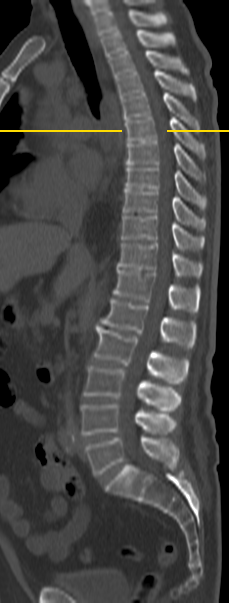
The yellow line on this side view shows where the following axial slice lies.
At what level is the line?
The line crosses the T6 vertebral body.
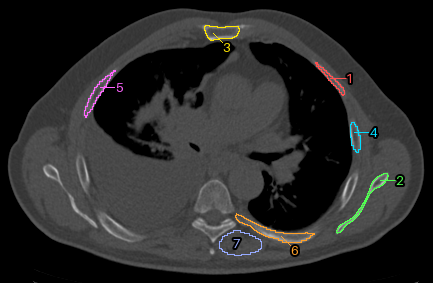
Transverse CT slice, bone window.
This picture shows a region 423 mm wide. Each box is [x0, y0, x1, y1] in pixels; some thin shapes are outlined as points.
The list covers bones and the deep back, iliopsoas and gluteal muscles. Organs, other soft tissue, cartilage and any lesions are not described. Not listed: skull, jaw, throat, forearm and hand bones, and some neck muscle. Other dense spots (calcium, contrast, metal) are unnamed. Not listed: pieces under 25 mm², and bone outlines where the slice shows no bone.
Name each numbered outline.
1: left 4th rib
2: left scapula
3: sternum
4: left 5th rib
5: right 4th rib
6: left 7th rib
7: left deep back muscles
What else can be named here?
T6 vertebra: [194, 179, 232, 212] and outline 196,219 208,226 220,226 230,221 233,221 235,226 222,232 213,242 209,235 191,225
Left 6th rib: [339, 173, 357, 209]
Right 5th rib: [76, 156, 89, 194]
Right 6th rib: outline 101,213 109,216 124,229 144,237 133,242 116,237 102,225 99,218
Right scapula: outline 46,164 57,169 63,186 73,197 77,208 95,221 97,226 73,209 66,191 57,181 44,173 43,167
Right deep back muscles: [167, 229, 207, 252]